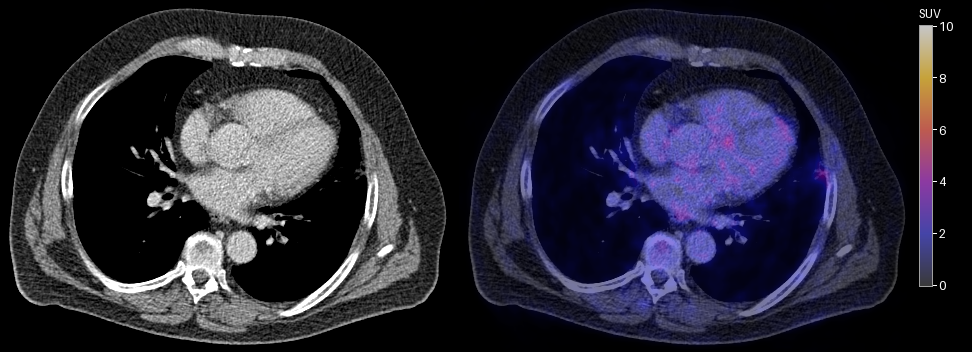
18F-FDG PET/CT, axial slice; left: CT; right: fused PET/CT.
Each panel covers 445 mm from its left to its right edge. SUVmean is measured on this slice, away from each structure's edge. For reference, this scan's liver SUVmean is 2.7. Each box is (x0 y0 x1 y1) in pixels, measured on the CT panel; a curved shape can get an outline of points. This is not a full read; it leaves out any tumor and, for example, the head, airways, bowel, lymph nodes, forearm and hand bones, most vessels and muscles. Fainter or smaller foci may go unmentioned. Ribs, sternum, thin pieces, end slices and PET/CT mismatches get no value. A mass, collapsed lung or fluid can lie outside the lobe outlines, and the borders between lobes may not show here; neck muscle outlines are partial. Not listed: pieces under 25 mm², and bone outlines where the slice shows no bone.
Thoracic level.
| Structure | Location | Uptake |
|---|---|---|
| left lower lobe | (232 203 359 301) | SUVmean 0.6, well below the liver |
| right lower lobe | (74 180 206 282) | SUVmean 0.5, well below the liver |
| right middle lobe | (74 57 210 190) | SUVmean 0.7, well below the liver |
| left upper lobe | outline 317,77 323,79 342,100 359,129 359,151 347,167 345,184 351,199 363,209 360,216 337,205 294,204 328,173 340,148 340,114 334,97 | SUVmean 0.8, well below the liver |
| myocardium | outline 304,114 314,114 333,128 336,147 328,164 310,184 291,195 278,195 272,190 272,183 290,179 310,165 320,152 323,139 316,128 306,125 297,128 274,147 267,148 258,141 257,133 280,120 | SUVmean 2.1, below the liver |
| left atrium | (192 163 271 212) | SUVmean 1.9, below the liver |
| right atrium | (178 105 214 162) | SUVmean 1.8, below the liver |
| left ventricle | (249 126 322 182) | SUVmean 2.0, below the liver |
| right ventricle | (218 88 313 133) | SUVmean 1.7, below the liver |
| aorta | (209 123 250 165) and (226 231 257 264) | SUVmean 2.0, below the liver |
| left deep back muscles | (201 294 251 322) | SUVmean 1.0 |
| right deep back muscles | (140 286 190 313) | SUVmean 1.2 |
| left scapula | (378 245 391 256) | - |
| sternum | (231 50 244 65) | - |
| vertebrae (parts of two levels) | (183 268 193 282) and (206 279 216 285) and (186 283 217 301) | - |
| right ribs | outline 104,83 105,92 89,108 83,119 77,119 81,106 90,94 and (63 162 71 199) and outline 179,262 183,264 181,275 162,285 136,292 112,289 97,275 112,282 133,285 161,277 173,271 | - |
| left ribs | (364 179 377 227) and outline 352,254 356,256 350,270 333,290 300,312 280,315 319,290 and (218 270 228 289) | - |